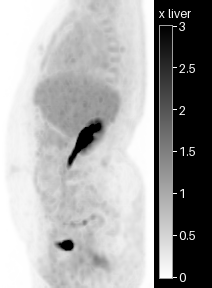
FDG PET of the trunk, maximum intensity projection, lateral view, front of the body on the left, shoulders to thighs, in inverted gray scale.
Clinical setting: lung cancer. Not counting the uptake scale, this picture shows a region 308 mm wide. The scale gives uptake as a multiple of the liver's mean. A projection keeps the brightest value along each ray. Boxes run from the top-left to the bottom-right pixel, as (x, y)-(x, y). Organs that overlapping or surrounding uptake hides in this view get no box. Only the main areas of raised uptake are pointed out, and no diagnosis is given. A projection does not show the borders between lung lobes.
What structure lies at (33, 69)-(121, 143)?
Liver, projected value about 1.1 x the liver's mean.
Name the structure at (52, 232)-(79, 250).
Urinary bladder, peak above 3 times the liver's mean, the top of the scale.
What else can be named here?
Kidney region: (71, 114)-(108, 160); peak above 3 times the liver's mean, the top of the scale